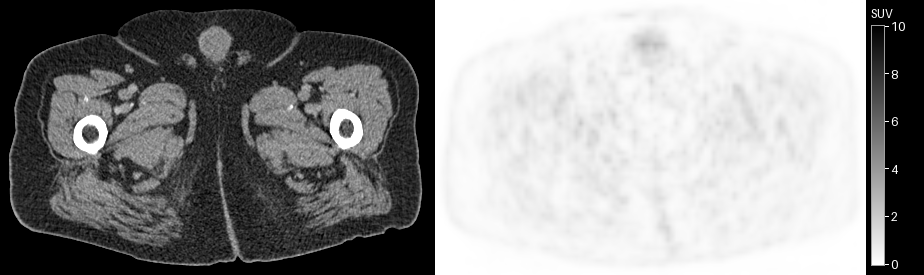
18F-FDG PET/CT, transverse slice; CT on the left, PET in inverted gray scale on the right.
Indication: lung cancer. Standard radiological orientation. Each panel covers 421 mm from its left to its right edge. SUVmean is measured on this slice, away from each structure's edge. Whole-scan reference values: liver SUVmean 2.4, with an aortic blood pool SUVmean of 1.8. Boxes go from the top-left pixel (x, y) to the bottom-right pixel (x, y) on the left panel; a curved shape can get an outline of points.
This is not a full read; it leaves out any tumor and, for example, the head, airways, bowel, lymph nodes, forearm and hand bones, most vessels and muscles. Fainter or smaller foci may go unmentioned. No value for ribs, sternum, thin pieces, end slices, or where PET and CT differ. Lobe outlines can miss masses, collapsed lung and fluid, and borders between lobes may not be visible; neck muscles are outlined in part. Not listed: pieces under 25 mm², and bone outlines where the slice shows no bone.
Upper thighs.
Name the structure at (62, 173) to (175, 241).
Right gluteus maximus, SUVmean about 0.6.
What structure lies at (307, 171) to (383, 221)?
Left gluteus maximus, SUVmean about 0.5.
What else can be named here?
Left femur: (330, 109) to (362, 148); SUVmean about 0.8
Right femur: (73, 115) to (106, 153); SUVmean about 0.7